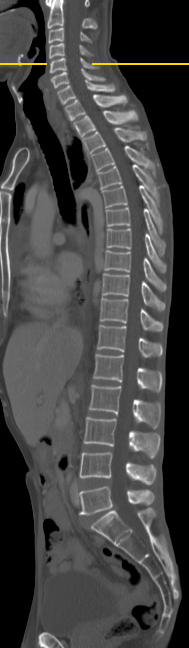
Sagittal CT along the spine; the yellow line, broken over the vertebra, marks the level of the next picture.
The line crosses the C5 vertebral body.
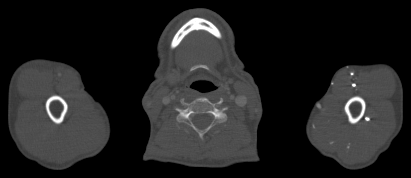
CT, axial slice, bone window.
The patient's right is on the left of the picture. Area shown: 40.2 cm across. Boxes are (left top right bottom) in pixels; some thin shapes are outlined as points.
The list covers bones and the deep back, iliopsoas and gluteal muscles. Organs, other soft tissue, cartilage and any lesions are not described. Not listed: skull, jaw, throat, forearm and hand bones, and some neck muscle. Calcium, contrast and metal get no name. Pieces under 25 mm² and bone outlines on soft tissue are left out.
[{"structure": "C5 vertebra", "location": "(176 98 228 136)"}, {"structure": "left humerus", "location": "(344 95 365 124)"}, {"structure": "right humerus", "location": "(45 94 67 124)"}]